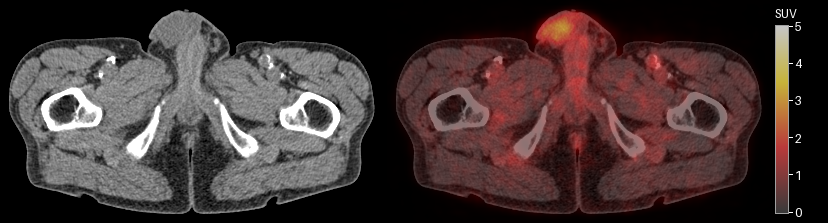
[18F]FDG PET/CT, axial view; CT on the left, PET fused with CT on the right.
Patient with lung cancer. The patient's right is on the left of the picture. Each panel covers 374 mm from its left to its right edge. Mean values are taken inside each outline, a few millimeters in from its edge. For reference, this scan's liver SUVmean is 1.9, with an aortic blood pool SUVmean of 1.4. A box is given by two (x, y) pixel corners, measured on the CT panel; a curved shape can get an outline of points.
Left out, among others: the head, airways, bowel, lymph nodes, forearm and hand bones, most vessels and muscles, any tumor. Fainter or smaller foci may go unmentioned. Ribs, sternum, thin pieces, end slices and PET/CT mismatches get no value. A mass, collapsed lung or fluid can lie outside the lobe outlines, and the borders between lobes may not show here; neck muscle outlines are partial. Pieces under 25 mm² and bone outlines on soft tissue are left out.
The slice passes through the pelvis.
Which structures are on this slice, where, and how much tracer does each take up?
[{"structure": "left gluteus maximus", "location": "(214, 148)-(344, 198)", "uptake": "SUVmean 0.5"}, {"structure": "right gluteus maximus", "location": "(41, 148)-(168, 198)", "uptake": "SUVmean 0.5"}, {"structure": "left inferior pubic (ischiopubic) ramus and ischium", "location": "outline (215, 98) (224, 105) (237, 129) (256, 141) (257, 149) (253, 154) (245, 157) (231, 143) (214, 103)", "uptake": "SUVmean 0.5"}, {"structure": "right inferior pubic (ischiopubic) ramus and ischium", "location": "outline (157, 105) (159, 114) (153, 137) (144, 154) (134, 157) (128, 152) (129, 142) (145, 131) (154, 117)", "uptake": "SUVmean 0.5"}, {"structure": "left femur", "location": "(280, 92)-(340, 137)", "uptake": "SUVmean 0.3"}, {"structure": "right femur", "location": "(41, 87)-(101, 131)", "uptake": "SUVmean 0.3"}]